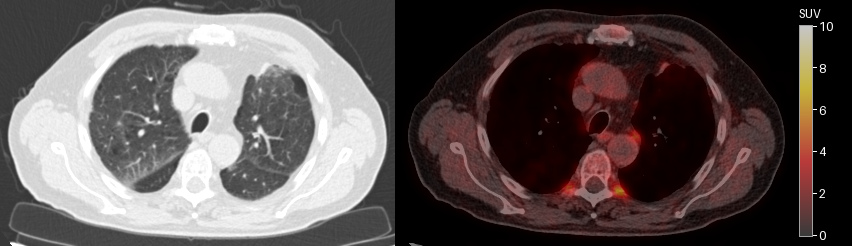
PET/CT with FDG, axial view (lung window); left: CT; right: fused PET/CT.
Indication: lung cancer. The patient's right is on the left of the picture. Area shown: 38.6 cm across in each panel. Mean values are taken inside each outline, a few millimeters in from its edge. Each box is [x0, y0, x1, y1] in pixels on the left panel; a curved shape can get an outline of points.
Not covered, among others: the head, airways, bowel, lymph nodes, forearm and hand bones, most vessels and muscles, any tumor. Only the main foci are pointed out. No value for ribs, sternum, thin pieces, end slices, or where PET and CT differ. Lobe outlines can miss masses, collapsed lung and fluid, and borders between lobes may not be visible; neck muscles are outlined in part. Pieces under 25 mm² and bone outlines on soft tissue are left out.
The slice passes through the chest.
Structures:
- Lower lobe of the left lung: [220, 159, 290, 201]; mean SUV 0.4
- Lower lobe of the right lung: [128, 162, 177, 192]
- Upper lobe of the left lung: [234, 65, 314, 175]; mean SUV 0.5
- Upper lobe of the right lung: [89, 45, 196, 185]; mean SUV 0.4
- Aorta: [183, 63, 228, 99] and [209, 134, 239, 165]; mean SUV 1.5
- Left paraspinal muscles: [200, 200, 228, 219]; mean SUV 0.9
- Right paraspinal muscles: [160, 199, 190, 216]; mean SUV 0.9
- Left scapula: outline 344,148 351,151 348,158 335,168 328,179 313,192 296,199 282,216 278,216 277,213 294,198 309,192 319,184 333,168 339,153
- Right scapula: outline 54,142 64,147 69,168 74,176 114,206 124,209 123,213 102,211 102,200 76,182 66,166 64,157 51,148
- Sternum: [194, 25, 230, 43]
- Vertebra: [163, 151, 214, 205]; mean SUV 2.1
- Right ribs: [83, 60, 108, 96] and [80, 126, 90, 156] and [103, 176, 130, 198]
- Left ribs: [308, 76, 322, 101] and [319, 120, 325, 144] and [292, 159, 314, 190]
A focus of increased uptake lies in the chest, left of the midline, next to the spine and the lower lobe of the left lung, at [209, 176, 229, 198]; SUV up to 6.3 here. There is a focus of increased uptake in the chest, right of the midline, next to the spine and the lower lobe of the right lung (SUV up to 4.4 here), at [162, 181, 176, 192]. Uptake next to a vertebra can come from degenerative change or muscle, though infection, inflammation or a tumor can look alike.